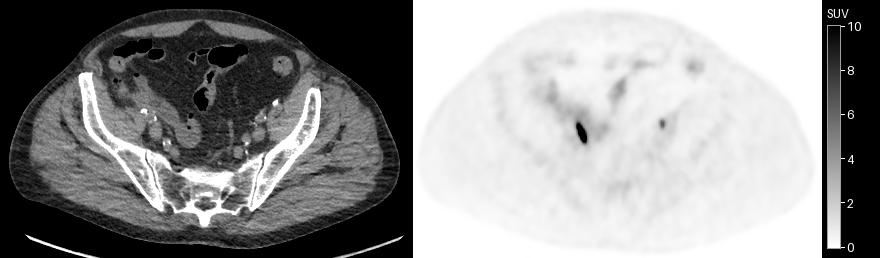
18F-FDG PET/CT, transverse slice; left: CT; right: PET, darker meaning more uptake.
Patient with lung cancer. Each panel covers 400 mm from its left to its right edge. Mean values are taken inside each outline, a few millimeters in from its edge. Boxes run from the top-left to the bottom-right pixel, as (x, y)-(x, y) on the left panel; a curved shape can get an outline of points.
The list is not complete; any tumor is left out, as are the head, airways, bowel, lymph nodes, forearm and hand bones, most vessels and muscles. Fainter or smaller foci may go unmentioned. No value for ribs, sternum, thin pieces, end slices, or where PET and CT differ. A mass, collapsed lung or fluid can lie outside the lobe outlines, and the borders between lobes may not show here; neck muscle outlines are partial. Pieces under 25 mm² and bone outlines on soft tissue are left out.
Pelvis.
| Structure | Location | Uptake |
|---|---|---|
| left iliac artery | (256, 113)-(263, 122) | - |
| right iliac artery | (135, 99)-(155, 121) | - |
| left iliac vein | (252, 126)-(264, 140) | - |
| right iliac vein | (150, 124)-(160, 139) and (145, 114)-(149, 121) | - |
| left deep back muscles | (217, 215)-(233, 226) | - |
| right deep back muscles | (175, 212)-(197, 225) | SUVmean 0.6 |
| left gluteus maximus | (248, 172)-(372, 231) | SUVmean 0.5 |
| right gluteus maximus | (41, 168)-(165, 228) | SUVmean 0.6 |
| left gluteus medius | (298, 96)-(377, 174) | SUVmean 0.7 |
| right gluteus medius | outline (50, 101) (57, 103) (59, 123) (72, 141) (86, 153) (119, 169) (122, 178) (105, 177) (77, 164) (54, 165) (36, 160) (32, 150) (34, 126) (38, 113) | SUVmean 0.6 |
| left gluteus minimus | outline (329, 91) (343, 96) (338, 128) (318, 151) (301, 157) (322, 126) (323, 99) | SUVmean 0.6 |
| right gluteus minimus | outline (72, 87) (77, 93) (82, 125) (109, 155) (108, 158) (86, 148) (67, 126) (62, 100) | SUVmean 0.6 |
| left iliopsoas | (264, 73)-(314, 141) | SUVmean 0.7 |
| right iliopsoas | (96, 86)-(143, 142) | SUVmean 0.7 |
| left ilium | outline (312, 88) (320, 93) (315, 136) (264, 200) (251, 209) (265, 156) (293, 131) | SUVmean 1.0 |
| right ilium | outline (82, 73) (90, 74) (102, 123) (115, 136) (144, 151) (144, 159) (161, 200) (160, 209) (150, 203) (118, 160) (87, 131) (78, 78) | SUVmean 1.1 |
| sacrum | (147, 152)-(261, 225) | SUVmean 1.1 |
There is increased uptake outside the named organs at (162, 119)-(174, 144) and (247, 120)-(251, 127) (brightest of these: peak above SUV 10, the top of the scale).